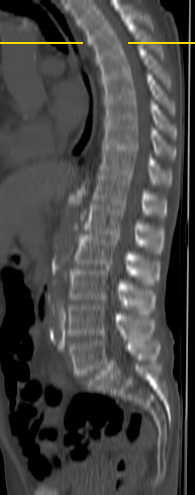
The yellow line on this side view shows where the following axial slice lies.
The line crosses the T6 vertebral body.
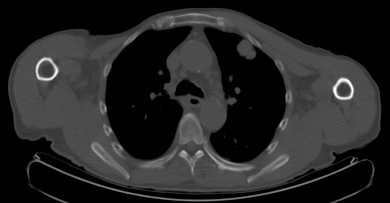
Transverse CT slice, bone window.
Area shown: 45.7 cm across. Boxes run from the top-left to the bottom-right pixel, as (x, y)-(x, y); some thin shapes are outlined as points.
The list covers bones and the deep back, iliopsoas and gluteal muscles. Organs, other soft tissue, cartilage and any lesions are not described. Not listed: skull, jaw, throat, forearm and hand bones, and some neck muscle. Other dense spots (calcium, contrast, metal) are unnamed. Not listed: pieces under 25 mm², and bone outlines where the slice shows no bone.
Labeled structures:
T6: (179, 115)-(203, 144) and (179, 154)-(203, 172)
Part of T7: (195, 150)-(202, 155) and (180, 151)-(186, 154)
Left rib 2: (247, 35)-(260, 47)
Left rib 3: (276, 60)-(283, 72)
Left rib 4: (286, 91)-(291, 103)
Left rib 5: (279, 118)-(287, 131)
Left rib 6: (267, 142)-(277, 153)
Left rib 7: outline (205, 141) (208, 148) (219, 158) (230, 163) (249, 165) (252, 168) (237, 171) (219, 167) (205, 151) (203, 147)
Right rib 2: (123, 33)-(137, 46)
Right rib 3: (103, 64)-(109, 77)
Right rib 4: (100, 102)-(106, 115)
Right rib 5: (103, 125)-(111, 136)
Right rib 6: (112, 143)-(122, 157)
Right rib 7: (141, 149)-(177, 167)
Sternum: (170, 13)-(220, 25)
Left humerus: (332, 77)-(353, 99)
Right humerus: (35, 57)-(58, 81)
Left scapula: outline (283, 153) (288, 155) (284, 163) (263, 174) (258, 180) (257, 186) (249, 186) (248, 178) (250, 176) (259, 172)
Right scapula: outline (95, 140) (128, 173) (127, 178) (93, 150) (91, 143)
Left paraspinal muscles: (195, 159)-(218, 179)
Right paraspinal muscles: (165, 159)-(188, 177)